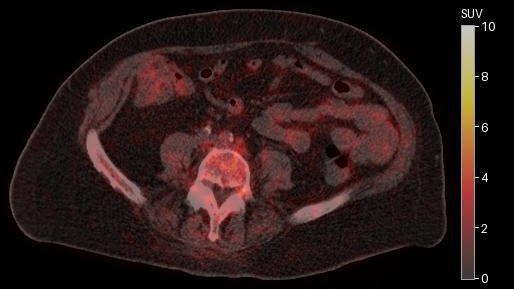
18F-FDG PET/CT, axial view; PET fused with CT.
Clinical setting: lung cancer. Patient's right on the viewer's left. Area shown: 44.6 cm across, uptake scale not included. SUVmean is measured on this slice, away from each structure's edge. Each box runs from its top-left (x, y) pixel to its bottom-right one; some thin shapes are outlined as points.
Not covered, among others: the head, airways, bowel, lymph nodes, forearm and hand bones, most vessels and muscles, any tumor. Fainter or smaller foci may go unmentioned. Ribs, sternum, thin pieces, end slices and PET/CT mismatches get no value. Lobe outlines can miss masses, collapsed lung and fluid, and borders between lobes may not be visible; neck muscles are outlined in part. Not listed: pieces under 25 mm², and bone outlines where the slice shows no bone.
Level of the iliac crests.
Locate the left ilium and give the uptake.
Outline (349, 188) (352, 193) (347, 201) (324, 215) (308, 221) (289, 221) (289, 216) (297, 209) (332, 199); SUVmean 1.4.
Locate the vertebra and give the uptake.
At (191, 149) to (251, 199) and outline (205, 189) (211, 192) (217, 208) (231, 197) (239, 208) (238, 211) (229, 211) (219, 222) (215, 239) (209, 238) (211, 216) (208, 209) (194, 208); SUVmean 2.9.
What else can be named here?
Right deep back muscles: (148, 199) to (207, 244); SUVmean 0.9
Left common iliac artery: (222, 131) to (235, 142)
Right ilium: outline (91, 128) (98, 131) (99, 142) (110, 161) (126, 179) (141, 189) (145, 199) (142, 204) (128, 198) (94, 167) (86, 150) (86, 134); SUVmean 1.6
Left deep back muscles: (223, 211) to (278, 251); SUVmean 0.9
Right psoas: (162, 132) to (195, 174); SUVmean 1.2
Right common iliac vein: (196, 131) to (210, 145)
Left psoas: (260, 149) to (290, 190); SUVmean 1.1
Right iliac artery: (202, 126) to (210, 134)
Left common iliac vein: (211, 135) to (230, 147)